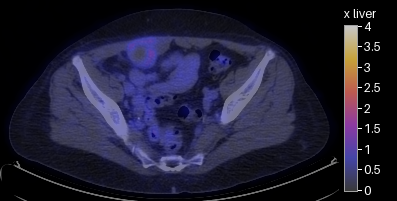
[18F]FDG PET/CT, axial view; PET fused with CT.
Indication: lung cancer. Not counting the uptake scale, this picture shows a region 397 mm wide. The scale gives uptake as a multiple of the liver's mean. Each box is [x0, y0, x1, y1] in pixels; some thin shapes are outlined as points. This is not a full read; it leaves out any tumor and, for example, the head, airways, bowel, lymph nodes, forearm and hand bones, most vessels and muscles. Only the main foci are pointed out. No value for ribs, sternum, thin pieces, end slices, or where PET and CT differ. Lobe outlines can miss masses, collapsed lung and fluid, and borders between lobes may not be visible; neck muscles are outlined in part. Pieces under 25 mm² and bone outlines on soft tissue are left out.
The slice passes through the pelvis.
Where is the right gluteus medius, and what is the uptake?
Outline 57,75 61,75 65,90 79,106 109,131 107,135 81,124 65,121 53,113 51,89; mean uptake 0.3 times the liver's.
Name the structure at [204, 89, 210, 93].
Left external iliac artery.
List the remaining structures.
Right external iliac artery: [119, 75, 131, 83]
Left gluteus minimus: outline 274,60 278,63 278,68 272,85 255,105 246,110 246,105 263,80 266,66; mean uptake 0.2 times the liver's
Sacrum: [135, 148, 203, 170]; mean uptake 0.4 times the liver's
Right gluteus minimus: outline 69,67 74,70 80,88 100,113 101,119 86,110 67,86 66,70; mean uptake 0.3 times the liver's
Right iliopsoas: [87, 64, 122, 101]; mean uptake 0.3 times the liver's
Left ilium: outline 269,50 273,56 263,70 257,89 232,120 222,123 225,101 252,76; mean uptake 0.4 times the liver's
Left iliopsoas: outline 257,54 261,54 262,59 251,75 232,93 223,94 219,88 222,79 245,66; mean uptake 0.2 times the liver's
Right ilium: outline 76,56 80,58 94,85 118,107 127,127 126,141 116,134 85,94 79,72 72,62; mean uptake 0.5 times the liver's
Right gluteus maximus: outline 55,120 105,139 134,157 141,165 141,170 134,171 111,159 59,141 51,132 51,123; mean uptake 0.3 times the liver's
Right external iliac vein: [124, 84, 133, 95]
Left external iliac vein: [207, 90, 217, 99]
Left gluteus maximus: outline 284,117 289,119 291,129 282,140 244,151 211,169 204,167 205,158 234,134; mean uptake 0.2 times the liver's
Left gluteus medius: [237, 65, 291, 127]; mean uptake 0.2 times the liver's